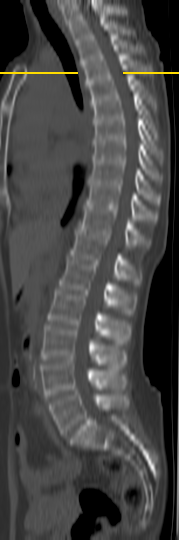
Sagittal CT along the spine; the yellow line, broken over the vertebra, marks the level of the next picture.
The line runs through the body of T4.
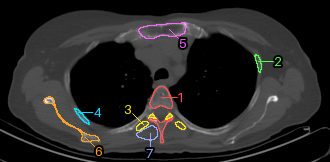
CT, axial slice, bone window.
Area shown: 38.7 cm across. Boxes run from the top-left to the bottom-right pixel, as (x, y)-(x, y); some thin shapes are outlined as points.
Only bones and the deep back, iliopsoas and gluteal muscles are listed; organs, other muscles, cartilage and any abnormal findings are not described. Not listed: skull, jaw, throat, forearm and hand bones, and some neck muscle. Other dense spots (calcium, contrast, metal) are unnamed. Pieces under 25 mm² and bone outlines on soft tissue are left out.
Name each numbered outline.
1: T4 vertebra
2: left 3rd rib
3: T5 vertebra
4: right 4th rib
5: sternum
6: right scapula
7: right deep back muscles
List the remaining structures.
Left 1st rib: (200, 30)-(206, 35)
Left 2nd rib: (221, 30)-(232, 37)
Left 4th rib: (249, 88)-(258, 109)
Left 5th rib: outline (174, 110) (190, 123) (200, 128) (214, 129) (227, 125) (230, 127) (218, 134) (197, 131) (186, 126) (174, 113)
Right 2nd rib: (86, 43)-(96, 52)
Right 3rd rib: (65, 72)-(69, 92)
Right 5th rib: outline (148, 106) (149, 111) (134, 128) (119, 132) (111, 131) (135, 120) (144, 113)
Left scapula: outline (270, 95) (276, 95) (277, 100) (270, 101) (267, 104) (263, 116) (252, 126) (239, 133) (233, 142) (228, 142) (227, 140) (229, 138) (252, 125) (261, 116) (267, 98)
Left deep back muscles: (165, 125)-(185, 140)